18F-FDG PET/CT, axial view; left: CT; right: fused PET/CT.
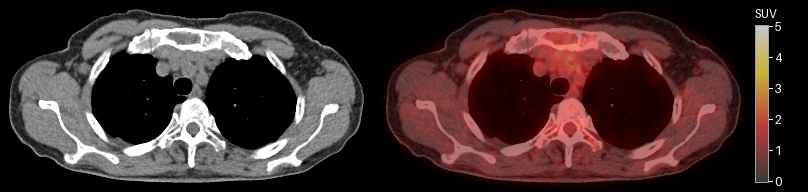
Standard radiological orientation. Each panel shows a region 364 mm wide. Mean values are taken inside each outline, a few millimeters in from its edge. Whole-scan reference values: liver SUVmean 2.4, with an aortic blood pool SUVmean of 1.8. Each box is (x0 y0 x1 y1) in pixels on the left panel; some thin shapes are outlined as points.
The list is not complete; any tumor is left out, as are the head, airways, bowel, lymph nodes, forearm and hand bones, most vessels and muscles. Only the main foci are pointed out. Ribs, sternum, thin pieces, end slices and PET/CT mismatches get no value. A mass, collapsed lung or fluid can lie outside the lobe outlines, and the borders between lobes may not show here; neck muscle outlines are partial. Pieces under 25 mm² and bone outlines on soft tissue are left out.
Chest.
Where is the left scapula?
Outline 329,104 337,105 337,109 323,117 319,130 296,152 300,162 281,162 268,169 270,161 289,155 310,137 319,126 324,107.
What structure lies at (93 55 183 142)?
Right upper lobe, SUVmean 0.5, well below the liver.
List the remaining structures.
Right ribs: (128 35 147 53) and (90 55 107 82) and (87 114 107 140) and outline 174,115 177,117 175,127 161,139 159,144 156,143 153,148 140,154 130,154 125,151 137,144 156,140
Vertebrae (parts of two levels): outline 193,100 206,106 207,130 223,141 221,150 217,151 206,140 188,143 176,139 170,145 162,146 165,138 181,126 182,109 and (188 144 195 166); SUVmean 1.6
Sternum: (159 28 222 50)
Left upper lobe: (207 58 295 146); SUVmean 0.5, well below the liver
Left deep back muscles: (196 144 223 166); SUVmean 1.1
Right deep back muscles: (156 143 186 165); SUVmean 0.9
Left ribs: (231 40 250 59) and (267 52 284 73) and (296 98 303 123) and (209 117 218 132) and (253 140 286 157)
Right scapula: outline 41,100 57,104 65,128 83,144 113,154 117,156 117,161 112,162 94,151 84,153 75,162 66,160 65,156 73,154 77,145 61,126 56,113 40,106